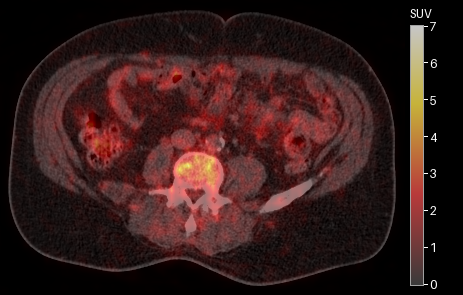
[18F]FDG PET/CT, axial view; fused image.
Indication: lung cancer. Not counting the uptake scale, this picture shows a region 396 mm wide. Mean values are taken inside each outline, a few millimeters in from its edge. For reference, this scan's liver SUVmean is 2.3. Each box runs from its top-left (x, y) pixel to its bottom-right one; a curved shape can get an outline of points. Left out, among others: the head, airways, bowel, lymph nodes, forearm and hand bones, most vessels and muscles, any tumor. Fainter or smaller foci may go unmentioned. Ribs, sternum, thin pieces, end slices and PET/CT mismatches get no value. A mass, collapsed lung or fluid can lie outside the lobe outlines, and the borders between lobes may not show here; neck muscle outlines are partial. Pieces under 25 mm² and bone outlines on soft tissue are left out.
Lower abdomen, at the iliac crests.
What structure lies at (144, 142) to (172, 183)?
Right psoas muscle, mean SUV 1.0.
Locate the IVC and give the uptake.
At (171, 129) to (195, 148); mean SUV 1.5, below the liver.
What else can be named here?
Left psoas muscle: (227, 156) to (263, 195); mean SUV 0.9
Left iliac bone: outline (310, 178) (315, 181) (303, 194) (280, 208) (259, 214) (259, 207) (271, 196) (286, 192); mean SUV 1.2
Vertebrae (parts of two levels): (151, 153) to (230, 214) and (185, 216) to (195, 229); mean SUV 3.0
Aorta: (205, 135) to (223, 151); mean SUV 1.4, below the liver
Left paraspinal muscles: (197, 208) to (254, 252); mean SUV 0.9
Right paraspinal muscles: (130, 199) to (185, 245); mean SUV 1.0